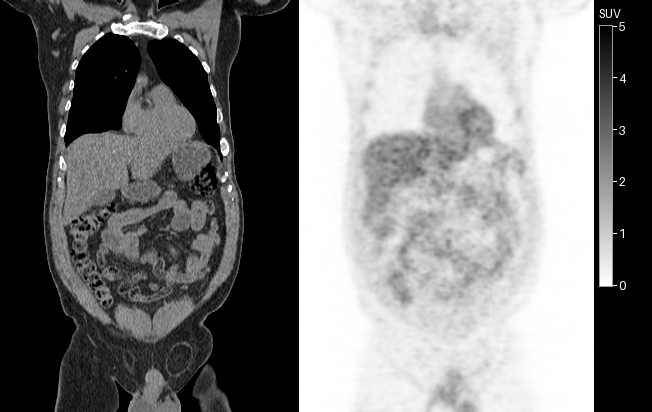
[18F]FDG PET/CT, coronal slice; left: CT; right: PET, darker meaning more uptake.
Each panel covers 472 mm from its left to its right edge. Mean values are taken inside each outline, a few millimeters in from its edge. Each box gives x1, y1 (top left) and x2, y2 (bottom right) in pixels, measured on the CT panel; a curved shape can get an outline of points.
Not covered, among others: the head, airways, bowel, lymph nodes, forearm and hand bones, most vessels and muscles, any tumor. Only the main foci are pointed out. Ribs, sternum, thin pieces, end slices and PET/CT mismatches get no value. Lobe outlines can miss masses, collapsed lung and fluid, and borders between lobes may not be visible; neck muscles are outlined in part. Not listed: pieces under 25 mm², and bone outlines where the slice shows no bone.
The plane lies in the front part of the trunk.
Gallbladder, x1=92 y1=191 x2=114 y2=205, SUVmean 1.2, below the liver. Liver, x1=63 y1=133 x2=178 y2=224, SUVmean 2.1. Left lower lobe: x1=215 y1=146 x2=220 y2=154. The right lower lobe is at x1=65 y1=140 x2=69 y2=143. The right middle lobe is at x1=65 y1=90 x2=128 y2=139, SUVmean 0.3, well below the liver. Left upper lobe x1=148 y1=39 x2=218 y2=145: SUVmean 0.3, well below the liver. The right upper lobe is at x1=73 y1=34 x2=140 y2=93, SUVmean 0.3, well below the liver. The stomach is at x1=171 y1=142 x2=209 y2=179 and x1=124 y1=180 x2=158 y2=199, SUVmean 1.2, below the liver. Myocardium, x1=159 y1=103 x2=196 y2=139, SUVmean 2.6, above the liver. The right atrium is at x1=120 y1=88 x2=140 y2=132, SUVmean 1.5, below the liver. Left ventricle x1=169 y1=110 x2=192 y2=136: SUVmean 2.0, similar to the liver. Right ventricle, x1=135 y1=86 x2=175 y2=138, SUVmean 1.6, below the liver. The aorta is at x1=136 y1=75 x2=145 y2=85. Pulmonary artery at x1=158 y1=84 x2=166 y2=87. The right clavicle is at x1=123 y1=15 x2=129 y2=21. Sternum: x1=124 y1=21 x2=157 y2=36. The right ribs are at x1=110 y1=24 x2=114 y2=31 and x1=96 y1=34 x2=102 y2=38 and x1=82 y1=47 x2=87 y2=53 and x1=72 y1=60 x2=76 y2=68 and x1=69 y1=81 x2=73 y2=89 and x1=65 y1=101 x2=69 y2=109 and x1=60 y1=124 x2=64 y2=136 and x1=60 y1=155 x2=64 y2=168. The left ribs are at x1=176 y1=36 x2=182 y2=42 and x1=190 y1=47 x2=196 y2=55 and x1=202 y1=62 x2=209 y2=72 and x1=210 y1=86 x2=215 y2=96 and x1=216 y1=109 x2=221 y2=121.